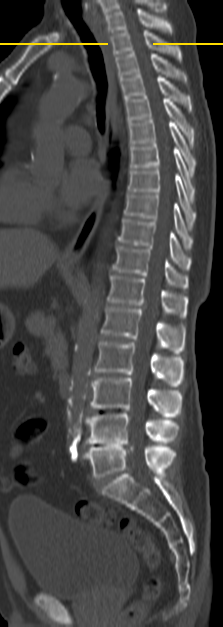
Sagittal CT along the spine; the yellow line, broken over the vertebra, marks the level of the next picture.
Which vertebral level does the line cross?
Level: T2.
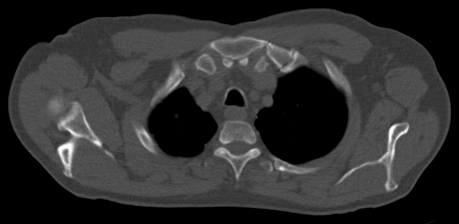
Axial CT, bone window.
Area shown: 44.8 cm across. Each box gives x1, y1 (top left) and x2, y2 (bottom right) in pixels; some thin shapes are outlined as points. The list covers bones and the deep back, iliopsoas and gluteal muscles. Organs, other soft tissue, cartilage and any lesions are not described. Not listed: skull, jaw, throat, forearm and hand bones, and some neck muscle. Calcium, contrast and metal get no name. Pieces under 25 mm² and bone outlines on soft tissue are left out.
Labeled structures:
T2 vertebra: x1=219 y1=120 x2=256 y2=144 and outline 217,148 224,148 234,156 241,156 249,150 259,151 259,155 248,159 238,178 235,178 231,163 222,156 215,155 214,151
Part of T3: x1=260 y1=160 x2=271 y2=170
Left 1st rib: x1=275 y1=48 x2=307 y2=72
Left 2nd rib: outline 326,60 335,66 347,80 350,95 342,85 331,78 326,69
Left 3rd rib: x1=272 y1=157 x2=316 y2=173
Right 1st rib: outline 175,65 181,66 184,76 170,92 160,96 151,105 152,97 166,84
Right 2nd rib: x1=135 y1=126 x2=154 y2=152
Sternum: x1=207 y1=36 x2=265 y2=66
Left clavicle: x1=254 y1=55 x2=268 y2=72
Right clavicle: x1=191 y1=53 x2=216 y2=74
Right humerus: x1=45 y1=94 x2=68 y2=119
Left scapula: outline 400,122 407,122 409,128 395,147 395,188 385,188 386,169 379,163 356,169 336,185 340,177 352,168 379,157 386,148 388,129
Right scapula: x1=56 y1=101 x2=103 y2=176
Left deep back muscles: x1=243 y1=163 x2=274 y2=189
Right deep back muscles: x1=197 y1=160 x2=231 y2=184